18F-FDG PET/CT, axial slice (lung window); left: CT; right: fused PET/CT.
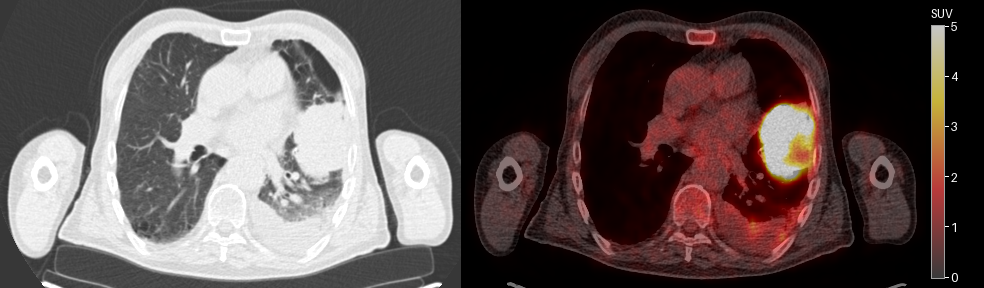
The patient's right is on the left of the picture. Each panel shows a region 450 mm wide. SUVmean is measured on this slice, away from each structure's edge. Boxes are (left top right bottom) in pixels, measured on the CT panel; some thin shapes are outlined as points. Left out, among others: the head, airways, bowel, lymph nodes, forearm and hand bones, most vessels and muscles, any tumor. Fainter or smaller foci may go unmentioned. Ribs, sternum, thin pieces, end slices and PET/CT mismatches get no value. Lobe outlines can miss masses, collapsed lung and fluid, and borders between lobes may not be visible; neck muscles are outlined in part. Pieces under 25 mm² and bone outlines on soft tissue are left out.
The slice passes through the chest.
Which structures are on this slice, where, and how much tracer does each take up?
Outlined structures:
- Left lower lobe: (254 153 342 251); SUVmean 0.9
- Right lower lobe: (117 150 226 243); SUVmean 0.3
- Right middle lobe: (117 112 189 176); SUVmean 0.2
- Left upper lobe: (270 40 342 110) and (283 136 291 156); SUVmean 0.3
- Right upper lobe: (120 32 236 126); SUVmean 0.2
- Left atrium: (226 112 277 146); SUVmean 1.0
- Aorta: (201 66 245 105) and (226 157 263 189); SUVmean 1.0
- Main pulmonary artery: (247 60 282 96); SUVmean 0.9
- Pulmonary artery: (189 130 209 143)
- Left deep back muscles: (229 246 262 265); SUVmean 0.6
- Right deep back muscles: (187 243 217 259); SUVmean 0.5
- Left humerus: (405 156 429 188); SUVmean 0.3
- Right humerus: (31 156 56 191); SUVmean 0.2
- Sternum: (221 29 250 44)
- Vertebrae (parts of two levels): (207 184 245 228) and (203 232 245 245) and (220 247 226 260); SUVmean 1.5
- Right ribs: (116 88 125 121) and (109 143 116 163) and (108 173 116 192) and (113 200 123 222) and (129 234 148 254)
- Left ribs: (342 79 353 116) and (348 146 356 168) and (343 180 353 198) and (333 204 345 225) and (244 228 268 251) and (304 236 328 260)
An area of increased uptake lies in the chest, left of the midline, next to the left lower lobe and the left upper lobe, covering (293 103 350 182); peak above SUV 5, the top of the scale.